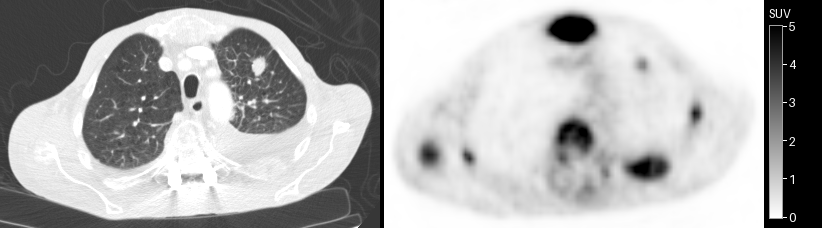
[18F]FDG PET/CT, transverse slice (lung window); left: CT; right: PET, darker meaning more uptake.
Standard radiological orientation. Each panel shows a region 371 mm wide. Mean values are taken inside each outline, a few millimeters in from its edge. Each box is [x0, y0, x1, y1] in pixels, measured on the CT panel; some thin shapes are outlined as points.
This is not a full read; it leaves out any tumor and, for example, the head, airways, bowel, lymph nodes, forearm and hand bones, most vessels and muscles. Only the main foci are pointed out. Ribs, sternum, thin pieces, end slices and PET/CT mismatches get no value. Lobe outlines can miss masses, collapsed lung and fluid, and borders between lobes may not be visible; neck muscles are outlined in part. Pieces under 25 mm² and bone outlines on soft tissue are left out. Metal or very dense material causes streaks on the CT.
The slice passes through the chest.
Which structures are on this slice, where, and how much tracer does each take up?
Outlined structures:
- Upper lobe of the left lung: [217, 28, 306, 134]; mean SUV 0.4
- Upper lobe of the right lung: [82, 34, 183, 171]; mean SUV 0.3
- Aorta: [208, 84, 230, 120]; mean SUV 1.0
- Left paraspinal muscles: [199, 187, 226, 198]
- Right paraspinal muscles: [164, 196, 181, 204]
- Left scapula: outline 337,121 349,126 333,137 332,148 320,161 320,165 308,170 301,177 296,193 288,193 276,199 277,191 315,165 328,151 333,125
- Right scapula: outline 49,145 55,147 60,165 68,175 93,186 121,210 108,212 97,193 70,180 53,158 43,158 39,150
- Sternum: [159, 12, 214, 42]
- Vertebrae (parts of two levels): [171, 121, 207, 150] and [177, 149, 201, 171]; no mean, as the focus overlaps it
- Right ribs: [84, 74, 95, 97] and [74, 114, 81, 134] and outline 168,150 169,159 156,173 147,172 141,180 127,187 113,188 105,184 107,180 140,174 157,163 and [79, 151, 92, 168]
- Left ribs: [279, 51, 300, 76] and [307, 106, 315, 123] and [294, 138, 309, 159] and [205, 140, 241, 169] and [239, 171, 267, 180]
A focus of increased uptake lies at the edge of the sternum, at [165, 14, 211, 44]; peak above the display maximum of SUV 5. There is a focus of increased uptake in the chest, left of the midline, next to a left rib (peak above the display maximum of SUV 5), at [241, 155, 284, 180]. A focus of increased uptake lies at the edge of the spine, at [173, 118, 209, 145]; peak above the display maximum of SUV 5. Focal uptake at the edge of a left rib, at [309, 106, 316, 117]: SUV up to 4.6 here. A focus of increased uptake lies at the level of the chest, 14 cm right of the midline, next to the right scapula, at [36, 143, 53, 164]; SUV up to 4.4 here. There is a focus of increased uptake in the chest, near the midline, next to the spine and a right rib (SUV up to 3.4 here), at [173, 148, 182, 162]. Uptake next to a vertebra can come from degenerative change or muscle, though infection, inflammation or a tumor can look alike.